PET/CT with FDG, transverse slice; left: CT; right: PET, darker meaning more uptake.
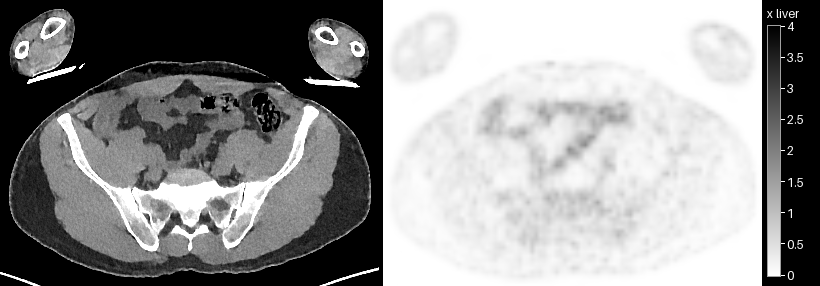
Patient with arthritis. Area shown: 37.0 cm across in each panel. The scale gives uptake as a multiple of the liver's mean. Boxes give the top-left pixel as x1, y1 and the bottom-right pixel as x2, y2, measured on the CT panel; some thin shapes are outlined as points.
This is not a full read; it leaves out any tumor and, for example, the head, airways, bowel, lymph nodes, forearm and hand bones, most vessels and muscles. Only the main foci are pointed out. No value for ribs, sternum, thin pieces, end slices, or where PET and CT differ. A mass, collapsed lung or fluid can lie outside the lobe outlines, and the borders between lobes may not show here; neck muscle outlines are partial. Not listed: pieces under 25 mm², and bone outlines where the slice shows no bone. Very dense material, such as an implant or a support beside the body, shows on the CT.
Pelvis.
Anatomy and uptake:
Left iliac artery: x1=219 y1=143 x2=224 y2=151
Right iliac artery: x1=147 y1=146 x2=155 y2=157
Left iliac vein: x1=213 y1=157 x2=232 y2=174; about 0.8 x liver
Right iliac vein: x1=147 y1=157 x2=160 y2=177
Left paraspinal muscles: x1=196 y1=234 x2=220 y2=257; about 0.3 x liver
Right paraspinal muscles: x1=161 y1=234 x2=186 y2=254; about 0.3 x liver
Left gluteus maximus: x1=236 y1=204 x2=318 y2=257; about 0.2 x liver
Right gluteus maximus: outline 56,200 70,204 96,223 107,224 131,238 140,257 125,259 116,256 78,236 56,214; about 0.3 x liver
Left gluteus medius: outline 322,126 331,127 335,135 334,160 326,186 320,193 296,200 278,213 259,219 261,207 276,187 309,162; about 0.2 x liver
Right gluteus medius: outline 45,135 54,140 67,170 117,209 120,222 102,220 51,188 42,163 41,141; about 0.2 x liver
Left gluteus minimus: outline 312,131 317,132 314,150 308,162 296,170 304,153 305,141
Right gluteus minimus: outline 56,129 60,129 66,138 70,157 86,179 71,173 65,165 56,139
Left iliopsoas muscle: x1=224 y1=114 x2=301 y2=179; about 0.2 x liver
Right iliopsoas muscle: x1=79 y1=129 x2=146 y2=185; about 0.3 x liver
Left iliac bone: outline 308,103 317,108 317,113 305,133 301,158 290,172 268,189 253,224 238,244 226,247 223,232 236,218 245,183 267,179 288,159; about 0.5 x liver
Right iliac bone: outline 65,111 69,113 82,152 95,172 117,188 130,188 136,208 158,240 155,250 146,250 137,242 105,189 83,173 74,161 67,131 57,121 57,116; about 0.6 x liver
Sacrum: x1=133 y1=180 x2=244 y2=250; about 0.7 x liver